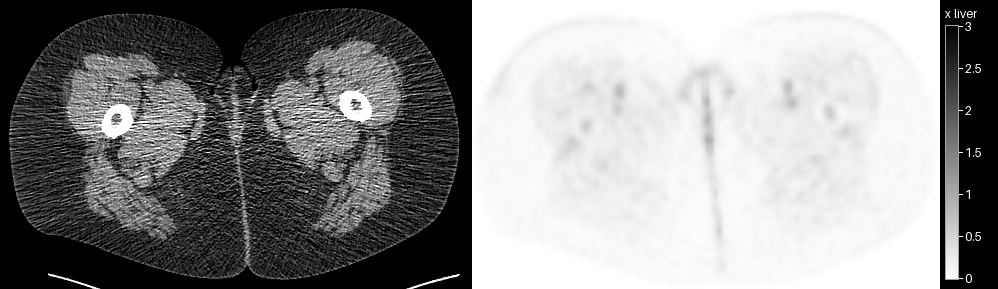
18F-FDG PET/CT, axial slice; CT on the left, PET in inverted gray scale on the right.
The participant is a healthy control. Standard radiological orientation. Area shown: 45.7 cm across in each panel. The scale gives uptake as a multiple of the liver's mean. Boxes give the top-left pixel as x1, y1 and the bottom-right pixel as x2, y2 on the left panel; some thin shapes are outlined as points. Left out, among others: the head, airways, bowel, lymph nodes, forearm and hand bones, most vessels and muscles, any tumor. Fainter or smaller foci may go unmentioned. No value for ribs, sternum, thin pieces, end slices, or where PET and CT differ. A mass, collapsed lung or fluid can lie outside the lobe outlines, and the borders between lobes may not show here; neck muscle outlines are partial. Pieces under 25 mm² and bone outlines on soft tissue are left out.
Level of the upper thighs, below the pelvic bones.
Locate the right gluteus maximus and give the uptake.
At x1=85 y1=158 x2=169 y2=234; mean uptake 0.2 times the liver's.
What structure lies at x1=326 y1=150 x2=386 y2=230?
Left gluteus maximus, mean uptake 0.2 times the liver's.
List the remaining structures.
Right femur: x1=101 y1=103 x2=132 y2=137; mean uptake 0.3 times the liver's
Left femur: x1=339 y1=90 x2=372 y2=121; mean uptake 0.3 times the liver's